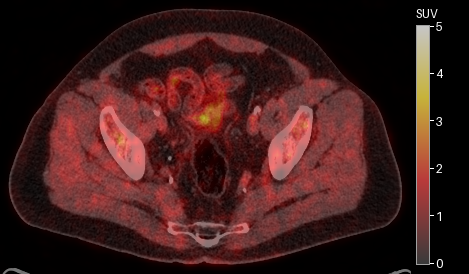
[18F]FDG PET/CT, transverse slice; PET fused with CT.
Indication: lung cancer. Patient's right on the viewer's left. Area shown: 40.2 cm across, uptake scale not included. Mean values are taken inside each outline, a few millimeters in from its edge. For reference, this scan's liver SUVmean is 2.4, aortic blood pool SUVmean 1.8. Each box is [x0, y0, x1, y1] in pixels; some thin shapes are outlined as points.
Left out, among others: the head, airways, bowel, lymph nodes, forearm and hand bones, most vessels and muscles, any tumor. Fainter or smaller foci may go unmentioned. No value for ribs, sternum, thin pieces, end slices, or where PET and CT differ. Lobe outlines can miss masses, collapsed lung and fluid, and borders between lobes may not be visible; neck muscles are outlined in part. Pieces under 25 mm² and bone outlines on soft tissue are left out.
The slice passes through the pelvis.
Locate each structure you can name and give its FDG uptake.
[{"structure": "left external iliac artery", "location": "[253, 106, 260, 113]"}, {"structure": "right external iliac artery", "location": "[152, 102, 160, 114]"}, {"structure": "left external iliac vein", "location": "[247, 114, 258, 134]"}, {"structure": "right external iliac vein", "location": "[155, 114, 166, 130]"}, {"structure": "left gluteus maximus", "location": "outline 358,177 362,177 362,187 359,198 351,207 293,225 265,241 250,241 250,228 278,209 325,194", "uptake": "SUVmean 0.8"}, {"structure": "right gluteus maximus", "location": "outline 52,183 91,189 107,199 142,209 165,226 168,239 158,242 128,225 70,210 55,201", "uptake": "SUVmean 0.9"}, {"structure": "left gluteus medius", "location": "[292, 105, 362, 194]", "uptake": "SUVmean 1.1"}, {"structure": "right gluteus medius", "location": "[50, 106, 123, 194]", "uptake": "SUVmean 1.3"}, {"structure": "left gluteus minimus", "location": "outline 323,105 332,106 328,144 311,167 298,171 296,168 315,139 318,109", "uptake": "SUVmean 0.9"}, {"structure": "right gluteus minimus", "location": "outline 84,103 94,111 98,141 117,163 121,173 99,164 82,144 76,125 79,106", "uptake": "SUVmean 1.1"}, {"structure": "left iliopsoas", "location": "[259, 80, 325, 134]", "uptake": "SUVmean 0.8"}, {"structure": "right iliopsoas", "location": "[95, 86, 152, 138]", "uptake": "SUVmean 1.1"}, {"structure": "left ilium", "location": "[269, 106, 311, 179]", "uptake": "SUVmean 1.5"}, {"structure": "right ilium", "location": "[99, 106, 145, 179]", "uptake": "SUVmean 1.6"}, {"structure": "sacrum", "location": "[169, 222, 248, 245]", "uptake": "SUVmean 0.5"}]